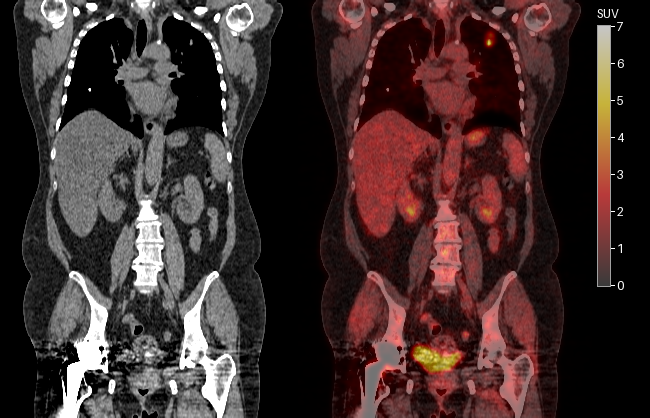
FDG PET/CT, coronal reformat; CT on the left, PET fused with CT on the right.
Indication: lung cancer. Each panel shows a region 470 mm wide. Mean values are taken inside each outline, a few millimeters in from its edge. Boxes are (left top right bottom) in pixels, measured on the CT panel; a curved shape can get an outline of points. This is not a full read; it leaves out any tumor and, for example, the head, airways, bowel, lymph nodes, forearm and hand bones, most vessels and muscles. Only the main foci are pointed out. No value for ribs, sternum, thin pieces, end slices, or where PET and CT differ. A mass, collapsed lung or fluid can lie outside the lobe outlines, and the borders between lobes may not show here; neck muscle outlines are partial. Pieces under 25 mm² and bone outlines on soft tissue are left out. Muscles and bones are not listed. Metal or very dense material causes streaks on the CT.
The plane lies in the middle of the trunk.
| Structure | Location | Uptake |
|---|---|---|
| left adrenal | (167 156 174 166) | - |
| right adrenal | (120 148 129 160) | - |
| bladder | (123 349 142 363) and (154 354 160 359) and (146 345 151 348) | SUV up to 5.6 here |
| left kidney | (176 174 203 222) | mean SUV 2.1 |
| right kidney | (97 180 123 220) | mean SUV 2.5 |
| liver | (55 111 139 237) | mean SUV 1.9 |
| lower lobe of the left lung | (165 81 223 134) | mean SUV 0.5 |
| lower lobe of the right lung | (59 79 142 138) | mean SUV 0.6 |
| middle lobe of the right lung | (71 71 119 87) | - |
| upper lobe of the left lung | (163 19 218 91) | mean SUV 0.6 |
| upper lobe of the right lung | (73 19 131 74) | mean SUV 0.6 |
| spleen | (204 133 227 181) | mean SUV 1.9 |
| stomach with its contents | (167 131 187 147) | mean SUV 2.5 |
| left atrium | (130 81 164 111) | mean SUV 1.5 |
| aorta | (145 126 162 186) and (143 43 169 59) | mean SUV 1.7 |
| left iliac vein | outline 156,274 160,274 166,281 174,302 173,310 170,310 165,301 165,294 156,278 | mean SUV 1.6 |
| IVC | (128 109 134 123) | - |
| portal or splenic vein | (199 150 203 155) | - |
| pulmonary artery | (117 67 148 80) and (154 62 175 74) | mean SUV 1.4 |
On PET there is increased uptake at (116 347 159 370), in or next to the bladder (SUV up to 5.6 here). Increased uptake in or close to the right kidney lies at (110 210 114 215); SUV up to 4.5 here.
There is a focus of increased uptake in the left lung field, in or next to the upper lobe of the left lung (SUV up to 5.4 here), at (187 32 194 46).